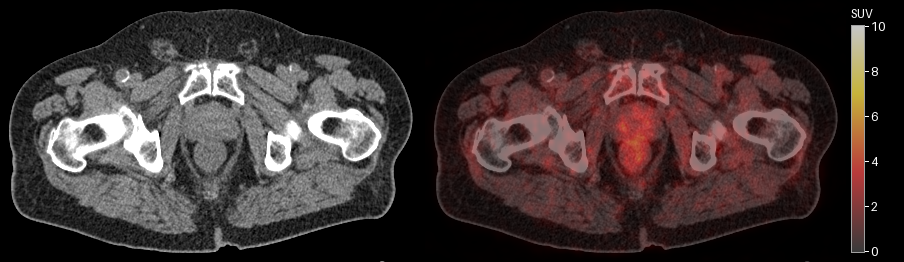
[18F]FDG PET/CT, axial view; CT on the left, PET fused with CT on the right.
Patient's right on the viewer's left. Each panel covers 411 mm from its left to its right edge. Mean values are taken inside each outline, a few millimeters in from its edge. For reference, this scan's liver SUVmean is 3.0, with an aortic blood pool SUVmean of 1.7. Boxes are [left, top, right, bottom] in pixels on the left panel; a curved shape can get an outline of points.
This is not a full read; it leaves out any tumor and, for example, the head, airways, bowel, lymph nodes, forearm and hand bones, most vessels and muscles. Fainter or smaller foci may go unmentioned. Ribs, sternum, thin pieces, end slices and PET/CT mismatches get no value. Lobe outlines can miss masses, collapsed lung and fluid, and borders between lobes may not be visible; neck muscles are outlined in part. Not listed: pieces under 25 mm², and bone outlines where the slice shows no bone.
Pelvis.
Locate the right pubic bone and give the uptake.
At [179, 65, 210, 104]; SUVmean 2.2.
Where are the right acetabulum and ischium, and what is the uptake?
At [127, 128, 163, 172]; SUVmean 1.1.
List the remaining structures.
Right femoral artery: [116, 70, 129, 81]
Right gluteus maximus: [56, 174, 192, 232]; SUVmean 0.8
Left iliopsoas: [311, 79, 335, 104]; SUVmean 1.4
Left ischium: [265, 131, 295, 170]; SUVmean 0.9
Left pubic bone: [213, 63, 243, 104]; SUVmean 1.9
Right femur: [47, 107, 136, 171]; SUVmean 0.7
Left gluteus maximus: [231, 165, 364, 227]; SUVmean 0.9
Left femur: [308, 109, 380, 160]; SUVmean 0.8
Right iliopsoas: [84, 82, 113, 109]; SUVmean 1.2
Right femoral vein: [131, 74, 140, 82]